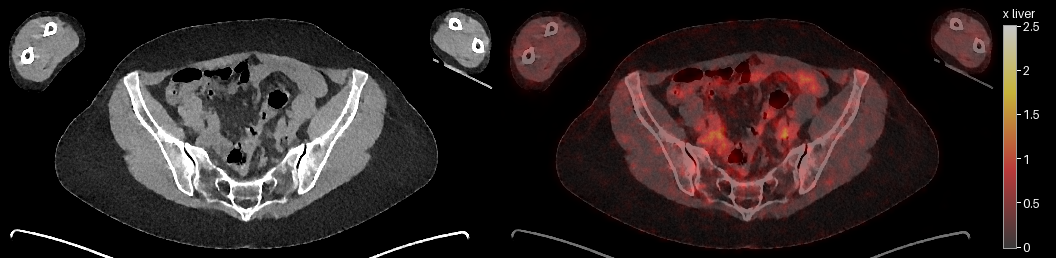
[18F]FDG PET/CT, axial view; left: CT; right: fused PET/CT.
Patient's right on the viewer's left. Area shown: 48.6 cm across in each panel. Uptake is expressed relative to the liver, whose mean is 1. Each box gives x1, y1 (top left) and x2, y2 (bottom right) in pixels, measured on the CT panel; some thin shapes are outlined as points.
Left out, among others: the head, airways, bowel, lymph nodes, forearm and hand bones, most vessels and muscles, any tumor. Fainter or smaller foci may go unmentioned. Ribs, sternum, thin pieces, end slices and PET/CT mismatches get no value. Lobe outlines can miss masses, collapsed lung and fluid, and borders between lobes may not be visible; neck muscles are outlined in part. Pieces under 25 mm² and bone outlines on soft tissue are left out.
The slice passes through the pelvis.
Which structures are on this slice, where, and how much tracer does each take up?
[{"structure": "left iliac artery", "location": "x1=285 y1=110 x2=290 y2=115"}, {"structure": "right iliac artery", "location": "x1=205 y1=112 x2=210 y2=118"}, {"structure": "left iliac vein", "location": "x1=286 y1=121 x2=298 y2=132"}, {"structure": "right iliac vein", "location": "x1=194 y1=122 x2=204 y2=131"}, {"structure": "right paraspinal muscles", "location": "x1=216 y1=203 x2=233 y2=212"}, {"structure": "left gluteus maximus", "location": "outline 359,156 367,156 367,161 358,172 305,205 293,208 293,203 312,192 325,176", "uptake": "about 0.3 x liver"}, {"structure": "right gluteus maximus", "location": "outline 126,156 138,159 164,176 179,192 198,199 202,206 186,205 143,182 126,166", "uptake": "about 0.3 x liver"}, {"structure": "left gluteus medius", "location": "outline 373,92 382,99 378,134 370,145 346,157 332,171 323,172 337,144 359,125 366,101", "uptake": "about 0.2 x liver"}, {"structure": "right gluteus medius", "location": "outline 114,104 161,153 168,174 120,145 109,120", "uptake": "about 0.2 x liver"}, {"structure": "left gluteus minimus", "location": "x1=342 y1=98 x2=365 y2=137"}, {"structure": "right gluteus minimus", "location": "outline 122,92 127,95 131,111 141,122 148,135 143,134 132,125 123,108 122,98 120,97"}, {"structure": "left iliopsoas muscle", "location": "x1=289 y1=82 x2=352 y2=135", "uptake": "about 0.2 x liver"}, {"structure": "right iliacus muscle", "location": "outline 143,93 148,93 171,118 181,124 181,137 169,134 160,126 146,108", "uptake": "about 0.2 x liver"}, {"structure": "right psoas muscle", "location": "x1=179 y1=98 x2=204 y2=126", "uptake": "about 0.3 x liver"}, {"structure": "left iliac bone", "location": "outline 356,69 368,76 360,91 354,117 332,144 314,185 300,194 298,166 306,144 325,134 343,113", "uptake": "about 0.3 x liver"}, {"structure": "right iliac bone", "location": "outline 132,71 137,71 140,94 151,116 164,131 185,144 183,150 193,163 191,194 178,188 157,140 135,114 123,80", "uptake": "about 0.4 x liver"}, {"structure": "sacrum", "location": "outline 187,146 202,149 208,160 222,172 225,177 218,179 216,186 224,195 229,194 232,181 238,184 260,181 262,193 271,194 275,180 270,179 270,172 283,163 290,151 302,148 296,164 296,188 286,195 285,202 269,203 255,211 248,220 243,220 233,208 219,202 207,202 195,188 195,161 187,153", "uptake": "about 0.3 x liver"}]